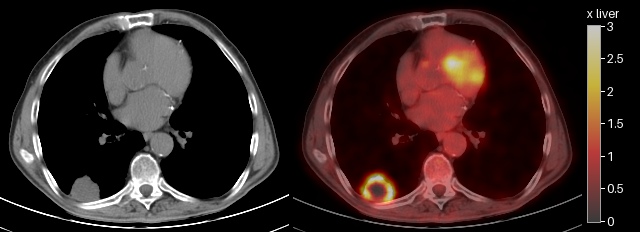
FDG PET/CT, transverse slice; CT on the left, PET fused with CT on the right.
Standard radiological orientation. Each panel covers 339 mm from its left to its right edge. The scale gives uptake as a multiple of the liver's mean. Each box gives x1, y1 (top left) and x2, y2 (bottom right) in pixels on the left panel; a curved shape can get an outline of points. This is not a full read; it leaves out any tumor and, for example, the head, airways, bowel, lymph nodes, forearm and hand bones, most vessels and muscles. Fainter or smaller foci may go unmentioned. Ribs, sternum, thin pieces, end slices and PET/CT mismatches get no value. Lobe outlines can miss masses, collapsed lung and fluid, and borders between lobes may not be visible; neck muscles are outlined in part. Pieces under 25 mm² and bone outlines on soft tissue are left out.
The slice passes through the chest.
Left lower lobe x1=162 y1=125 x2=251 y2=197: mean uptake 0.2 times the liver's. The right lower lobe is at x1=42 y1=122 x2=143 y2=197 and x1=76 y1=184 x2=92 y2=198, mean uptake 0.2 times the liver's. Right middle lobe, x1=38 y1=32 x2=118 y2=141, mean uptake 0.2 times the liver's. Left upper lobe x1=156 y1=24 x2=251 y2=128: mean uptake 0.2 times the liver's. The myocardium is at x1=148 y1=50 x2=192 y2=96, mean uptake 2.2 times the liver's. Left atrium, x1=122 y1=89 x2=168 y2=128, mean uptake 0.9 times the liver's. Right atrium x1=103 y1=56 x2=123 y2=102: mean uptake 0.7 times the liver's. Left ventricle: x1=148 y1=72 x2=153 y2=82. Right ventricle x1=127 y1=32 x2=176 y2=66: mean uptake 0.8 times the liver's. The aorta is at x1=151 y1=132 x2=173 y2=156 and x1=121 y1=66 x2=143 y2=89, mean uptake 0.9 times the liver's. The left deep back muscles are at x1=152 y1=199 x2=188 y2=215, mean uptake 0.5 times the liver's. The right deep back muscles are at x1=109 y1=202 x2=144 y2=216, mean uptake 0.5 times the liver's. The right scapula is at x1=21 y1=150 x2=32 y2=162. The sternum is at x1=125 y1=13 x2=152 y2=27. Vertebrae (parts of two levels), x1=129 y1=155 x2=161 y2=197 and x1=139 y1=198 x2=154 y2=208, mean uptake 1.0 times the liver's. Right ribs at x1=41 y1=57 x2=58 y2=82 and x1=31 y1=101 x2=38 y2=122 and x1=33 y1=136 x2=41 y2=158 and x1=44 y1=170 x2=57 y2=194 and outline 130,181 131,190 117,202 93,208 84,207 84,204 104,200 115,195. Left ribs: x1=220 y1=44 x2=240 y2=72 and x1=248 y1=95 x2=256 y2=114 and x1=250 y1=134 x2=257 y2=155 and x1=230 y1=171 x2=248 y2=196 and x1=159 y1=178 x2=190 y2=200.
A focus of increased uptake lies in the chest, right of the midline, next to the right lower lobe and a right rib, at x1=67 y1=173 x2=103 y2=202; peak above 3 times the liver's mean, the top of the scale.